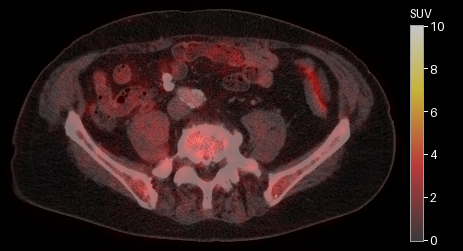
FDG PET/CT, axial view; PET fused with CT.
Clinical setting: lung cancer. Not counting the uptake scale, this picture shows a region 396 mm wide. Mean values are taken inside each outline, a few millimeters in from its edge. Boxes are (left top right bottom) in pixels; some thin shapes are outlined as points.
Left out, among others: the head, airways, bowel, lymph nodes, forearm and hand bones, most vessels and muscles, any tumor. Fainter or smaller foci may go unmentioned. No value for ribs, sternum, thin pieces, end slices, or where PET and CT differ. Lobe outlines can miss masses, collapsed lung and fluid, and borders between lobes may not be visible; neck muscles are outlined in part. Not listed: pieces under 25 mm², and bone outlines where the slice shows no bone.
Level of the iliac crests.
Anatomy and uptake:
- Left common iliac artery: (191 91 204 107)
- Right common iliac artery: (176 86 195 105)
- Right common iliac vein: (168 102 181 119)
- Left deep back muscles: (216 190 261 222); SUVmean 0.8
- Right deep back muscles: (161 185 203 222); SUVmean 0.9
- Left gluteus medius: outline 339,151 344,153 343,164 329,179 312,189 291,192 301,180; SUVmean 0.6
- Right gluteus medius: outline 68,143 78,145 123,183 129,195 120,195 82,172 68,155; SUVmean 0.8
- Left psoas: (244 111 284 159); SUVmean 0.9
- Right psoas: (128 113 169 158); SUVmean 1.7
- Right iliacus: (105 150 136 165)
- Left ilium: outline 345,116 349,122 346,141 294,182 273,206 268,206 264,196 268,174 289,170 303,162 324,144 341,117; SUVmean 1.9
- Right ilium: outline 70,110 78,114 87,135 102,153 114,162 150,177 150,186 156,193 153,209 141,206 123,182 67,135 64,123; SUVmean 1.8
- Sacrum: (153 163 170 178)
- Vertebrae (parts of two levels): (177 125 256 209) and (222 183 229 189); SUVmean 2.5